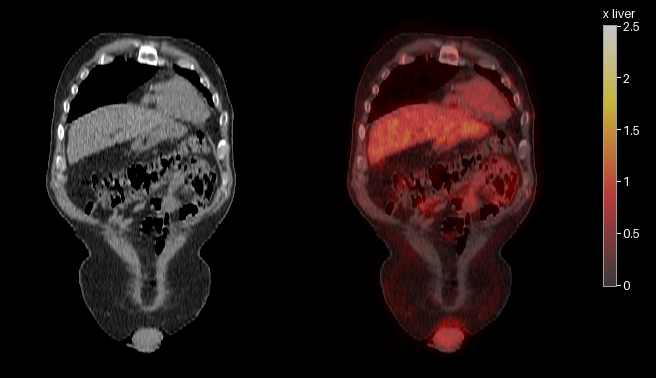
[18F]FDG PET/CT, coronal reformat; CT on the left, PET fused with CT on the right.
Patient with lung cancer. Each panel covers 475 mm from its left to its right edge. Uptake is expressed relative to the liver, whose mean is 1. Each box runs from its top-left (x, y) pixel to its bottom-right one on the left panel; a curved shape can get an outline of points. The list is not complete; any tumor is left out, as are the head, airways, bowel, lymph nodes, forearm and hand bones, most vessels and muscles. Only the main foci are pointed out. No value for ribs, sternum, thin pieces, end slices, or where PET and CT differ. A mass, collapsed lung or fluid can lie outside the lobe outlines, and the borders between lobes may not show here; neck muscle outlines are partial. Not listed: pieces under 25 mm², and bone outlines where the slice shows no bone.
The plane lies in the front part of the trunk.
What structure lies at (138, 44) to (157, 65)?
Sternum.
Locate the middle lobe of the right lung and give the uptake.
At (67, 72) to (153, 121); about 0.2 x liver.
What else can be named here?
Upper lobe of the right lung: (92, 56) to (155, 71)
Right ribs: (81, 72) to (88, 77) and (72, 87) to (77, 93) and (64, 103) to (68, 111) and (59, 125) to (63, 136)
Liver: (66, 103) to (171, 161); mean uptake on this slice 0.9 times the whole liver's mean
Right ventricle: (153, 78) to (205, 124); about 0.6 x liver
Stomach with its contents: (131, 122) to (187, 152); about 0.9 x liver
Upper lobe of the left lung: outline (174, 66) (178, 66) (179, 69) (186, 69) (187, 72) (196, 72) (199, 83) (210, 94) (213, 105) (211, 102) (208, 102) (206, 94) (203, 90) (200, 90) (198, 84) (190, 80) (189, 77) (186, 77) (185, 74) (181, 74) (180, 71) (176, 71)
Left ribs: (205, 81) to (208, 86) and (213, 94) to (218, 105) and (220, 116) to (226, 124)